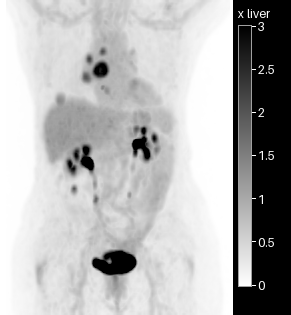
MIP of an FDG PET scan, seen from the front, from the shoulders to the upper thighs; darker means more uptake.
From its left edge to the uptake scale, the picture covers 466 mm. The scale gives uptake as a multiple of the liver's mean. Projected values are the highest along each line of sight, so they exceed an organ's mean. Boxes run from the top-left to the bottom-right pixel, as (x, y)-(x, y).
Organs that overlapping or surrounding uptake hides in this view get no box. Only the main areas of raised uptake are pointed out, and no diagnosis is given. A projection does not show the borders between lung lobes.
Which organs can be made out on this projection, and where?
| Structure | Location | Uptake |
|---|---|---|
| heart | (92, 72)-(162, 113) | peak uptake 1.3 times the liver's mean |
| liver | (42, 98)-(134, 165) | projected value about 1.1 x the liver's mean |
| spleen | (131, 105)-(173, 145) | projected value about 0.8 x the liver's mean |
| left kidney | (129, 124)-(164, 168) | peak above 3 times the liver's mean, the top of the scale |
| right kidney | (61, 143)-(95, 183) | peak above 3 times the liver's mean, the top of the scale |
| urinary bladder | (91, 249)-(137, 275) | peak above 3 times the liver's mean, the top of the scale |
Focal uptake in the chest, near the midline, at (91, 59)-(109, 78): peak above 3 times the liver's mean, the top of the scale. A focus of increased uptake lies in the chest, right of the midline, at (85, 54)-(93, 65); peak uptake 2.2 times the liver's mean. A focus of increased uptake lies in the chest, near the midline, at (99, 47)-(106, 55); peak uptake 2.1 times the liver's mean. Focal uptake in the right lung field, in or next to the right lower lobe, at (82, 72)-(91, 82): peak uptake 2.0 times the liver's mean.